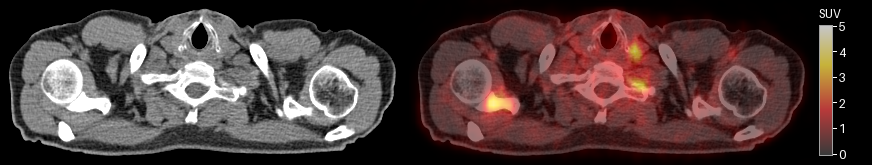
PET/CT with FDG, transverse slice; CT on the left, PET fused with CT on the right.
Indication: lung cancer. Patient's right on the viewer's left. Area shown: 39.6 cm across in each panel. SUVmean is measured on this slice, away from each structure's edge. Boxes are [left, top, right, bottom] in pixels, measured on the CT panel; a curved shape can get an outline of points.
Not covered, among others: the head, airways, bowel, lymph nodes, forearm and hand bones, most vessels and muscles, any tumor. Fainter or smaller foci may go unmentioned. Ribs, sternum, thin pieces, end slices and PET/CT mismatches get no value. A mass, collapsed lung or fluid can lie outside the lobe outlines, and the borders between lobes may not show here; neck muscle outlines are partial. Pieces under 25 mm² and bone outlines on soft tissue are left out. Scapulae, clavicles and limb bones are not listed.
The slice passes through the thoracic inlet.
Outlined structures:
Left deep back muscles: [199, 101, 226, 125]; SUVmean 0.9
Right deep back muscles: [159, 98, 184, 122]; SUVmean 0.8
Vertebrae (parts of two levels): [185, 62, 213, 76] and outline 185,73 199,79 213,77 214,85 233,88 238,96 235,101 213,96 191,105 162,89 178,82 and [185, 106, 196, 122]; SUVmean 1.3
Right rib: [141, 73, 176, 83]
Left rib: [233, 88, 244, 94]
A focus of increased uptake lies at the level of the lower neck, 11 cm right of the midline, at [79, 96, 97, 109]; peak SUV 3.9 in this picture. Focal uptake in the lower neck, left of the midline, at [221, 45, 230, 57]: peak SUV 3.8 in this picture. A focus of increased uptake lies in the lower neck, left of the midline, next to the spine and a left rib, at [224, 80, 236, 87]; peak SUV 3.7 in this picture. At the edge of a vertebra, degenerative change or muscle can take up FDG; infection, inflammation or a tumor can look the same.